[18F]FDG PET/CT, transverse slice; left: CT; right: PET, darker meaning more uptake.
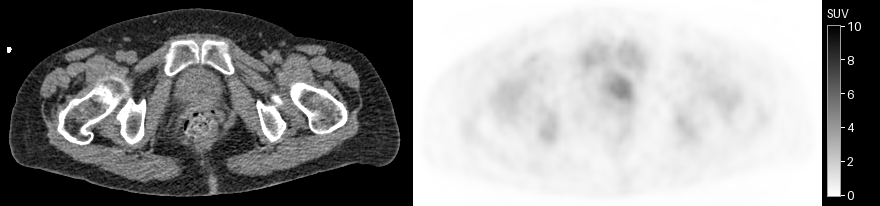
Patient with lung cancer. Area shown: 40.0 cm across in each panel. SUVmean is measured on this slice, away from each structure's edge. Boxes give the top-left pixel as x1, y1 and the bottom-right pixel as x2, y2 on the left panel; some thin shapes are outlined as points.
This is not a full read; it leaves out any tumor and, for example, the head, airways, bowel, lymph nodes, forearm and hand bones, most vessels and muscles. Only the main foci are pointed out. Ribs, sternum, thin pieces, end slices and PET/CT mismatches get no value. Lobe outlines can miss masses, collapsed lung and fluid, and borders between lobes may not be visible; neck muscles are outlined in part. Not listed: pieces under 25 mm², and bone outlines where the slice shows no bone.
Pelvic level.
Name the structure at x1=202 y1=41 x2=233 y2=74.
Left pubic bone, SUVmean 2.4.
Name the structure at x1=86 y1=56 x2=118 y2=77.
Right iliopsoas, SUVmean 1.0.
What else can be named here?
Right gluteus maximus: x1=66 y1=145 x2=178 y2=180; SUVmean 0.7
Left femur: x1=291 y1=82 x2=346 y2=134; SUVmean 1.3
Urinary bladder: x1=177 y1=68 x2=220 y2=98; peak SUV 4.7 in this picture
Right ischium: x1=117 y1=99 x2=145 y2=144; SUVmean 1.9
Right femoral vein: x1=126 y1=51 x2=136 y2=61
Left iliopsoas: x1=283 y1=55 x2=311 y2=78; SUVmean 1.1
Right femur: x1=58 y1=78 x2=120 y2=144; SUVmean 1.3
Right pubic bone: x1=165 y1=41 x2=198 y2=75; SUVmean 2.4
Right femoral artery: x1=115 y1=50 x2=124 y2=60
Left femoral artery: x1=272 y1=51 x2=281 y2=60
Left gluteus maximus: x1=229 y1=136 x2=335 y2=174; SUVmean 0.7
Left ischium: x1=257 y1=101 x2=285 y2=141; SUVmean 1.8
Increased uptake in or close to the urinary bladder lies at x1=203 y1=81 x2=215 y2=96; peak SUV 4.7 in this picture.